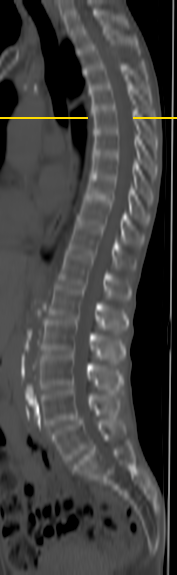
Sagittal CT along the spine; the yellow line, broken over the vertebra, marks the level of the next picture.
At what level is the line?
Level: T6.
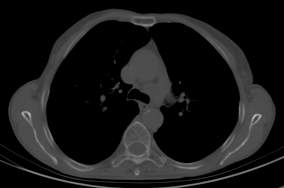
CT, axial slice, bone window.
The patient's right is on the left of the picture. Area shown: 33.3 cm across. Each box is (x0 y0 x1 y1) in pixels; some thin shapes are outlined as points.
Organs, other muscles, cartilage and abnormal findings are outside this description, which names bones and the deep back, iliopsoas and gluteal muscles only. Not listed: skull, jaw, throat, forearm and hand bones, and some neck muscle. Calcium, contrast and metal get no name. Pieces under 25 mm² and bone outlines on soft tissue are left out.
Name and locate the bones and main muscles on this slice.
The part of T5 is at (134 168 138 174). T6 vertebra: (112 122 163 166). The left 3rd rib is at (209 40 228 61). The left 4th rib is at (239 104 243 122). Left 5th rib at (222 135 233 150). The left 6th rib is at (168 160 200 168). Right 3rd rib at (64 34 83 56). Right 4th rib: (42 91 47 110). The right 5th rib is at (44 127 53 145). Right 6th rib: (66 159 94 170). The sternum is at (132 16 155 26). The left scapula is at (221 113 261 163). Right scapula: (21 111 56 162). Left deep back muscles: (142 163 166 175). Right deep back muscles at (110 162 133 174).